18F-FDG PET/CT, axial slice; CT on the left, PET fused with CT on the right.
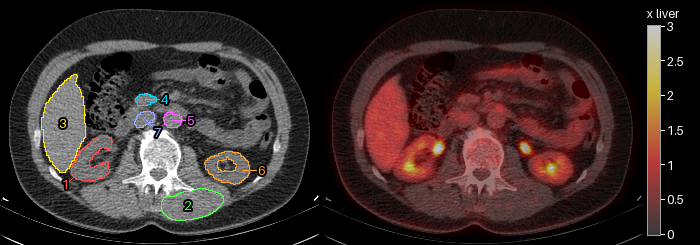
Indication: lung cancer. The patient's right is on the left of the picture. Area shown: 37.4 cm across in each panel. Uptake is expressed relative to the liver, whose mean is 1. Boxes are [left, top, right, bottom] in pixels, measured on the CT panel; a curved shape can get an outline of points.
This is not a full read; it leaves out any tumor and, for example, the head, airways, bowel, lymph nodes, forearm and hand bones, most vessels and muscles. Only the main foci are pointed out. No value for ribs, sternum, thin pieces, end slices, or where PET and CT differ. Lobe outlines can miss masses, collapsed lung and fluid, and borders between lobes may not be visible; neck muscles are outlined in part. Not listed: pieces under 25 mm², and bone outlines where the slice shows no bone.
The slice passes through the abdomen.
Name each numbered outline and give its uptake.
1: right kidney, mean uptake 1.4 times the liver's
2: left deep back muscles, mean uptake 0.2 times the liver's
3: liver, here 1.0 times the whole liver's mean
4: pancreas
5: aorta, mean uptake 0.6 times the liver's
6: left kidney, mean uptake 1.1 times the liver's
7: inferior vena cava, mean uptake 0.7 times the liver's
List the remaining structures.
Right deep back muscles: [85, 185, 151, 216]; mean uptake 0.3 times the liver's
Left psoas: [181, 147, 199, 178]; mean uptake 0.3 times the liver's
Right psoas: [119, 145, 134, 173]; mean uptake 0.3 times the liver's
Vertebra: [123, 129, 192, 191]; mean uptake 0.7 times the liver's
Right ribs: [34, 131, 39, 145] and [49, 168, 61, 180]
Left ribs: [274, 145, 279, 150] and [254, 170, 263, 181]
Increased uptake in or close to the left kidney lies at [224, 164, 232, 172]; peak above 3 times the liver's mean, the top of the scale. Increased uptake in or close to the right kidney lies at [82, 162, 90, 169] and [110, 142, 120, 154]; brightest of these: peak above 3 times the liver's mean, the top of the scale.
There is also increased uptake at [197, 143, 206, 152] (peak above 3 times the liver's mean, the top of the scale).